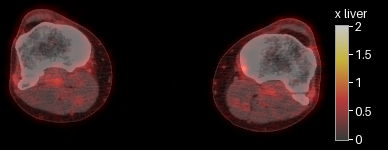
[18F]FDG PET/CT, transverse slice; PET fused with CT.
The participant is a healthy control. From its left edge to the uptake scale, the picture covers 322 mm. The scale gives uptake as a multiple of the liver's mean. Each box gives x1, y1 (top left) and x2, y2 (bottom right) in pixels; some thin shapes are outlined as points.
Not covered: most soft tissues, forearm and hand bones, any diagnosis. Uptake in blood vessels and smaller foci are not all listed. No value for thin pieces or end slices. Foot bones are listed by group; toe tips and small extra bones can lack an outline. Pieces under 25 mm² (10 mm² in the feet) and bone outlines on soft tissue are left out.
Knee region.
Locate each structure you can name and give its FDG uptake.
[{"structure": "left fibula", "location": "x1=291 y1=92 x2=308 y2=104"}, {"structure": "right fibula", "location": "x1=17 y1=74 x2=39 y2=89"}, {"structure": "left tibia", "location": "x1=240 y1=34 x2=315 y2=92", "uptake": "about 0.1 x liver"}, {"structure": "right tibia", "location": "x1=16 y1=22 x2=90 y2=77", "uptake": "about 0.1 x liver"}]